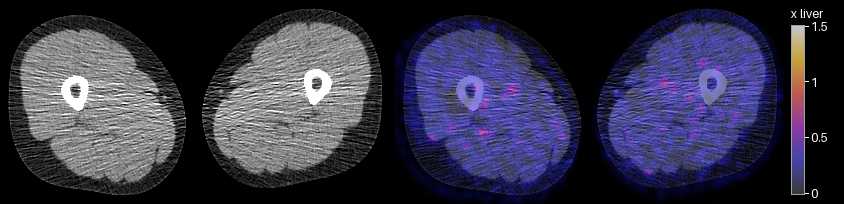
18F-FDG PET/CT, transverse slice; CT on the left, PET fused with CT on the right.
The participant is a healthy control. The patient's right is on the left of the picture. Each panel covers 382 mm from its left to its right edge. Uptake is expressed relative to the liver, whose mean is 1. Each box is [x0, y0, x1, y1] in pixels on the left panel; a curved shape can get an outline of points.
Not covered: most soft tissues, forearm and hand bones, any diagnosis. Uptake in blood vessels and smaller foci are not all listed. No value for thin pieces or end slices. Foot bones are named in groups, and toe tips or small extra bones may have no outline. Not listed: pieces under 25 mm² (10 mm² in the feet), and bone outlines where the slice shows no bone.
The slice passes through the thighs.
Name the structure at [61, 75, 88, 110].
Right femur, mean uptake 0.3 times the liver's.
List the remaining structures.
Left femur: [303, 68, 331, 104]; mean uptake 0.2 times the liver's